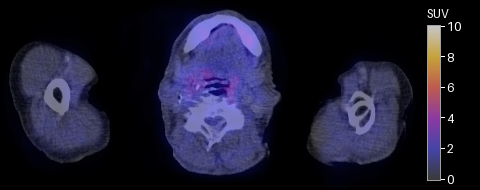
18F-FDG PET/CT, transverse slice; PET fused with CT.
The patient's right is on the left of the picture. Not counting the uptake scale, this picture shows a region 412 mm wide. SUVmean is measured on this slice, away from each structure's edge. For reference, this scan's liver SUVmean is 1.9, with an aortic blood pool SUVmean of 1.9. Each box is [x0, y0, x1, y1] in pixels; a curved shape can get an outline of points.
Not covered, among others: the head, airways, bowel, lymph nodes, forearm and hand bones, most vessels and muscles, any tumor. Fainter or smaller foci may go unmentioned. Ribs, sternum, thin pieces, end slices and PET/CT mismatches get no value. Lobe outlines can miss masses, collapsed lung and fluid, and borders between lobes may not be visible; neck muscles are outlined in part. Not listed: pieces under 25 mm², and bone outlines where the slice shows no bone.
Level of the middle cervical spine.
[{"structure": "left humerus", "location": "[349, 91, 374, 134]", "uptake": "SUVmean 0.7"}, {"structure": "right humerus", "location": "[45, 78, 69, 115]", "uptake": "SUVmean 0.6"}, {"structure": "cervical vertebra", "location": "[185, 97, 242, 149]", "uptake": "SUVmean 1.5"}]
Focal uptake at the level of the middle of the neck, left of the midline, in front of the spine, at [221, 77, 238, 99]: peak SUV 3.2 in this picture. A focus of increased uptake lies at the level of the middle of the neck, over 4 cm in front of the spine, left of the midline, at [246, 35, 252, 45]; peak SUV 3.0 in this picture. There is a focus of increased uptake at the level of the middle of the neck, over 4 cm in front of the spine (peak SUV 2.8 in this picture), at [237, 30, 244, 35].